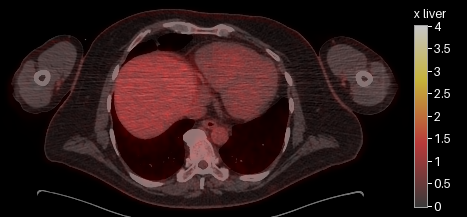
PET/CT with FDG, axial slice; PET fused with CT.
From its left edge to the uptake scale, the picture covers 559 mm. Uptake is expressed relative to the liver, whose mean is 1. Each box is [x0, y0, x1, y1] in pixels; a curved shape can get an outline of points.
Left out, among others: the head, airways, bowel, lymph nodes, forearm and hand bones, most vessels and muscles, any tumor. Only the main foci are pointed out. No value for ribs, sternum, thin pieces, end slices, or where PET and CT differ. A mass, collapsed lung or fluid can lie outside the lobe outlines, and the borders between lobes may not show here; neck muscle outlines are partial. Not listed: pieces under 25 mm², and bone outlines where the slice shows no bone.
Level of the lung bases and upper abdomen.
Liver [115, 56, 190, 135]: mean uptake on this slice 1.0 times the whole liver's mean. Lower lobe of the left lung, [219, 118, 284, 174], about 0.3 x liver. Lower lobe of the right lung, [112, 100, 193, 179], about 0.3 x liver. The middle lobe of the right lung is at [126, 35, 191, 62], about 0.1 x liver. Upper lobe of the left lung: [262, 98, 287, 126]. The heart muscle is at [220, 56, 277, 118], about 0.6 x liver. Right atrium at [199, 91, 205, 98]. Left ventricle [231, 63, 271, 106]: about 0.7 x liver. Right ventricle, [196, 42, 258, 89], about 0.7 x liver. The aorta is at [210, 127, 228, 145], about 0.8 x liver. IVC, [184, 103, 206, 118], about 0.9 x liver. Left paraspinal muscles [206, 177, 241, 190]: about 0.3 x liver. The right paraspinal muscles are at [166, 177, 198, 192], about 0.3 x liver. Left humerus [356, 71, 372, 86]: about 0.2 x liver. The right humerus is at [34, 70, 50, 85], about 0.2 x liver. The sternum is at [191, 24, 216, 33]. Vertebrae (parts of two levels), [179, 136, 225, 181] and [200, 178, 203, 188], about 0.6 x liver. Right ribs at [128, 33, 142, 50] and [113, 65, 118, 78] and [107, 96, 111, 111] and [109, 129, 117, 154] and [177, 158, 190, 178] and outline 130,174 145,180 159,182 162,184 156,186 146,186 132,178. Left ribs: [266, 49, 278, 60] and [285, 73, 292, 85] and [289, 98, 293, 111] and [283, 128, 289, 151] and [215, 158, 217, 164] and [221, 168, 228, 175] and [239, 171, 267, 180].